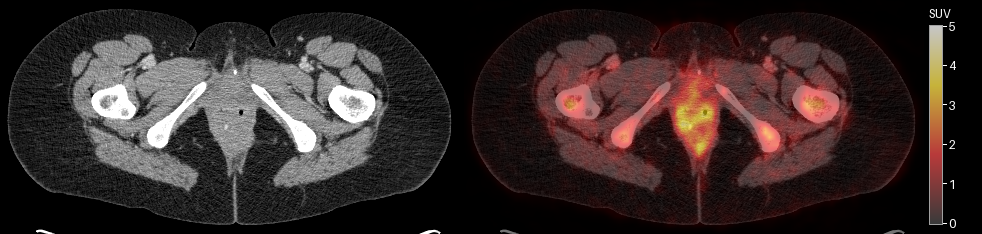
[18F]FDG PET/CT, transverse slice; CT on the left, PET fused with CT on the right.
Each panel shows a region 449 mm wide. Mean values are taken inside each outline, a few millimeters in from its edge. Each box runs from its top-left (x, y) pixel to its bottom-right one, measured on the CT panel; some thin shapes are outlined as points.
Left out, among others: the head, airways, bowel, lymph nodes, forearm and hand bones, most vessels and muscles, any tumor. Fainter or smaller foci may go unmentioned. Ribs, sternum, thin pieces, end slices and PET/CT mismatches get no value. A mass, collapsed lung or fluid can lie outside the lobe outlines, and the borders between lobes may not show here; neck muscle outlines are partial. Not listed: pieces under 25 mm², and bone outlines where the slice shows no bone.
The slice passes through the pelvis.
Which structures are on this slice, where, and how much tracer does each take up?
Left gluteus maximus, (278, 129) to (373, 185), SUVmean about 0.6. Right gluteus maximus, (89, 129) to (194, 187), SUVmean about 0.5. Left iliopsoas, (318, 72) to (337, 90), SUVmean about 0.6. Left inferior pubic (ischiopubic) ramus and ischium, outline (252, 84) (265, 89) (289, 117) (313, 131) (316, 139) (311, 150) (298, 150) (289, 126) (267, 107), SUVmean about 2.1. Right inferior pubic (ischiopubic) ramus and ischium outline (200, 83) (205, 84) (205, 88) (174, 120) (165, 145) (152, 145) (147, 140) (149, 129) (170, 115): SUVmean about 2.0. Left femur (328, 86) to (375, 122): SUVmean about 1.9. Right femur (91, 84) to (134, 118): SUVmean about 1.6.